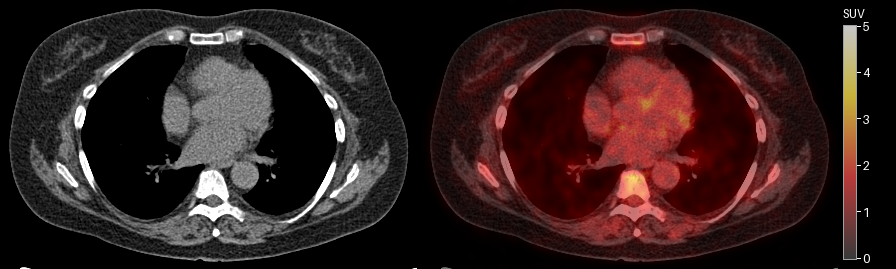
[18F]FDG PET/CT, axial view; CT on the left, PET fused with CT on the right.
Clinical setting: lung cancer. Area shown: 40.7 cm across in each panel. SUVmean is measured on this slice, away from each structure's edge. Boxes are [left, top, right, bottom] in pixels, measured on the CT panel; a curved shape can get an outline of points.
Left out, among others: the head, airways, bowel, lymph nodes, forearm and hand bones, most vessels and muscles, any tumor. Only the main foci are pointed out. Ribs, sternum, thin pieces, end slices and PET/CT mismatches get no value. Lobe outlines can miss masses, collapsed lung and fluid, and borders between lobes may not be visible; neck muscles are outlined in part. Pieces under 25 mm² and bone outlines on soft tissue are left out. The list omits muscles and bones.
Thoracic level.
[{"structure": "left lower lobe", "location": "[244, 124, 336, 213]", "uptake": "SUVmean 0.8"}, {"structure": "right lower lobe", "location": "[83, 108, 203, 218]", "uptake": "SUVmean 0.7"}, {"structure": "right middle lobe", "location": "[89, 45, 185, 138]", "uptake": "SUVmean 0.5"}, {"structure": "left upper lobe", "location": "[246, 45, 333, 143]", "uptake": "SUVmean 0.5"}, {"structure": "myocardium", "location": "[218, 70, 273, 133]", "uptake": "SUVmean 1.8"}, {"structure": "left atrium", "location": "[186, 119, 245, 161]", "uptake": "SUVmean 1.6"}, {"structure": "right atrium", "location": "[160, 88, 191, 133]", "uptake": "SUVmean 1.4"}, {"structure": "left ventricle", "location": "[215, 82, 260, 126]", "uptake": "SUVmean 1.7"}, {"structure": "right ventricle", "location": "[187, 57, 242, 95]", "uptake": "SUVmean 1.4"}, {"structure": "aorta", "location": "[230, 162, 259, 189] and [192, 99, 214, 119]", "uptake": "SUVmean 1.5"}]